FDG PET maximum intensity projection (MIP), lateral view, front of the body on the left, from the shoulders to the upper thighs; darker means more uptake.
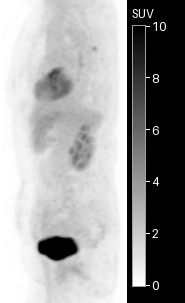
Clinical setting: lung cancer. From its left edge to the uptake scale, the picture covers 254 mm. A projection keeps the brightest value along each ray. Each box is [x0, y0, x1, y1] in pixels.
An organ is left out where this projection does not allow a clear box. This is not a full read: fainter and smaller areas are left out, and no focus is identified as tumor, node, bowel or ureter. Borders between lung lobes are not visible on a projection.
| Structure | Location | Uptake |
|---|---|---|
| heart | [31, 56, 83, 110] | peak SUV 7.8 in this picture |
| urinary bladder | [35, 233, 80, 263] | peak over SUV 10, where the scale ends |
| kidney region | [67, 121, 97, 174] | peak SUV 5.7 in this picture |